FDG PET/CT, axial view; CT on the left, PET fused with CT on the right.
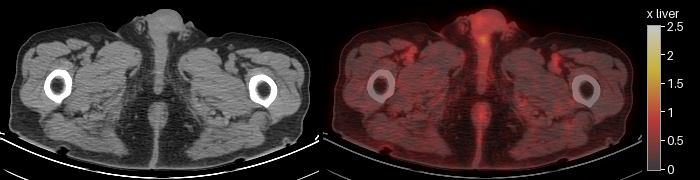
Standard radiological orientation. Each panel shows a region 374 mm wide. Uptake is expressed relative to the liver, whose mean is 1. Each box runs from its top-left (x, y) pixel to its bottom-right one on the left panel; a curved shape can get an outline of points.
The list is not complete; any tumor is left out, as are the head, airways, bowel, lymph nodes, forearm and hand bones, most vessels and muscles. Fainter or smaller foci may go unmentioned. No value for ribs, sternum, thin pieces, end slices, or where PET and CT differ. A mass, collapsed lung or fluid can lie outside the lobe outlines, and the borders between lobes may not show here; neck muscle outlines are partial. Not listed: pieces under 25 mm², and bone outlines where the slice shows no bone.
Upper thighs.
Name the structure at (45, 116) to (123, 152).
Right gluteus maximus, about 0.3 x liver.
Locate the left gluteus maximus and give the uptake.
At (190, 114) to (267, 158); about 0.3 x liver.
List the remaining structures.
Left femur: (249, 74) to (276, 106); about 0.2 x liver
Right femur: (44, 69) to (71, 103); about 0.2 x liver